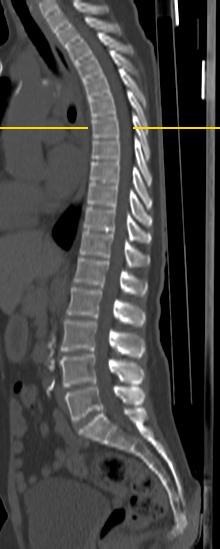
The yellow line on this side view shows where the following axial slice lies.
Level: T7.
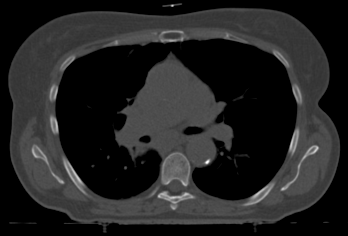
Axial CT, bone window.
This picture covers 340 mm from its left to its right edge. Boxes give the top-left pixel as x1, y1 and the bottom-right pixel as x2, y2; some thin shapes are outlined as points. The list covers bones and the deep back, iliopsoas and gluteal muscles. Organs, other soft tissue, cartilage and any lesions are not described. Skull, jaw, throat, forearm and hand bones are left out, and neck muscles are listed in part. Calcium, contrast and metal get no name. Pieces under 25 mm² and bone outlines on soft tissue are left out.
[{"structure": "part of T6", "location": "x1=171 y1=204 x2=176 y2=209"}, {"structure": "T7 vertebra", "location": "x1=162 y1=153 x2=189 y2=186 and x1=157 y1=191 x2=195 y2=203"}, {"structure": "left 3rd rib", "location": "x1=225 y1=33 x2=247 y2=43"}, {"structure": "left 4th rib", "location": "x1=273 y1=51 x2=289 y2=67"}, {"structure": "left 5th rib", "location": "x1=293 y1=85 x2=301 y2=104"}, {"structure": "left 6th rib", "location": "x1=288 y1=130 x2=298 y2=155"}, {"structure": "left 7th rib", "location": "x1=242 y1=184 x2=273 y2=204"}, {"structure": "right 3rd rib", "location": "x1=105 y1=41 x2=118 y2=46"}, {"structure": "right 4th rib", "location": "x1=60 y1=56 x2=73 y2=70"}, {"structure": "right 5th rib", "location": "x1=50 y1=85 x2=56 y2=101"}, {"structure": "right 6th rib", "location": "x1=51 y1=116 x2=58 y2=134"}, {"structure": "right 7th rib", "location": "x1=63 y1=159 x2=87 y2=195"}, {"structure": "right 8th rib", "location": "x1=149 y1=186 x2=158 y2=195"}, {"structure": "sternum", "location": "x1=158 y1=30 x2=185 y2=41"}, {"structure": "left scapula", "location": "x1=281 y1=145 x2=318 y2=190"}, {"structure": "right scapula", "location": "x1=31 y1=145 x2=63 y2=183"}, {"structure": "left deep back muscles", "location": "x1=179 y1=201 x2=207 y2=214"}, {"structure": "right deep back muscles", "location": "x1=143 y1=199 x2=169 y2=212"}]